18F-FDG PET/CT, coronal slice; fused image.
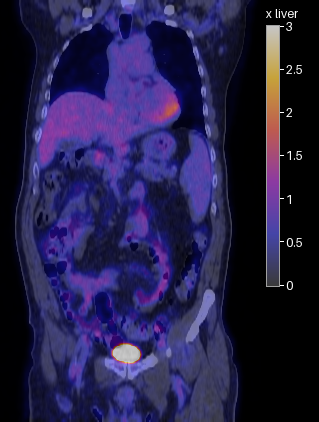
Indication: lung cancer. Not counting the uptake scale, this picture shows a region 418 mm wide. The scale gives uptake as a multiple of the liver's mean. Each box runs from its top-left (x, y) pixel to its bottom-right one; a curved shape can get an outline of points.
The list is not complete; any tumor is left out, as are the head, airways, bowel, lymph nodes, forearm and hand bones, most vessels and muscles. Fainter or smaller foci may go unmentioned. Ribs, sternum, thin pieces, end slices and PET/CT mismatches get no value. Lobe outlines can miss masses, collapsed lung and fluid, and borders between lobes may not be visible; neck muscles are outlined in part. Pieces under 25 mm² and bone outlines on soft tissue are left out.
The plane lies in the middle of the trunk.
Structures:
Urinary bladder: (111, 344) to (138, 362); peak above 3 times the liver's mean, the top of the scale
Gallbladder: (58, 141) to (79, 152)
Liver: (38, 94) to (144, 168); mean uptake on this slice 1.0 times the whole liver's mean
Left lower lobe: (175, 119) to (204, 133)
Right middle lobe: (50, 72) to (106, 99); mean uptake 0.3 times the liver's
Left upper lobe: (147, 22) to (202, 121); mean uptake 0.2 times the liver's
Right upper lobe: (54, 25) to (110, 74); mean uptake 0.2 times the liver's
Pancreas: (103, 159) to (121, 180) and (141, 159) to (161, 180) and (164, 175) to (172, 177) and (159, 166) to (163, 168); mean uptake 0.7 times the liver's
Spleen: (180, 131) to (210, 221); mean uptake 0.7 times the liver's
Stomach: (142, 131) to (176, 158) and (86, 153) to (93, 165); mean uptake 0.7 times the liver's
Myocardium: outline (156, 84) (169, 84) (169, 87) (176, 94) (177, 102) (180, 106) (180, 115) (176, 121) (173, 121) (172, 124) (167, 124) (166, 127) (145, 127) (144, 124) (140, 124) (138, 121) (138, 109) (146, 122) (165, 122) (173, 112) (173, 103) (168, 94) (164, 93) (163, 90) (153, 90)
Left atrium: (138, 91) to (148, 105)
Right atrium: (105, 81) to (134, 115); mean uptake 0.8 times the liver's
Left ventricle: (140, 91) to (172, 121); mean uptake 1.1 times the liver's
Aorta: (118, 34) to (150, 65) and (130, 84) to (134, 90); mean uptake 0.8 times the liver's
Left external iliac or femoral artery: (161, 334) to (165, 340)
Right femoral artery: (69, 353) to (76, 377)
Right external iliac or femoral artery: (77, 334) to (85, 349)
Left external iliac or femoral vein: (158, 338) to (164, 349)
Right external iliac or femoral vein: (76, 344) to (87, 374)
Portal and splenic vein: (151, 166) to (174, 174) and (116, 169) to (124, 177) and (135, 163) to (147, 168) and (92, 134) to (97, 140)
Pulmonary artery: (128, 56) to (153, 74); mean uptake 0.8 times the liver's
Left gluteus minimus: (207, 309) to (212, 318)
Left iliopsoas: (167, 300) to (201, 380); mean uptake 0.3 times the liver's
Right iliopsoas: (50, 328) to (79, 358)
Left ilium: outline (205, 291) (212, 291) (213, 299) (211, 305) (208, 306) (206, 315) (199, 322) (195, 337) (192, 340) (186, 340) (190, 328) (200, 315); mean uptake 0.4 times the liver's
Left pubic bone: (127, 356) to (156, 377); mean uptake 0.6 times the liver's
Left acetabulum and superior pubic ramus: (167, 350) to (170, 355)
Right pubic bone: (105, 359) to (125, 377); mean uptake 0.7 times the liver's
Left clavicle: (164, 6) to (173, 15)
Right clavicle: (83, 9) to (90, 18)
Vertebra: (121, 0) to (134, 5)
Right ribs: (81, 25) to (90, 33) and (63, 41) to (67, 49) and (53, 56) to (57, 68) and (48, 75) to (51, 83) and (45, 91) to (49, 99) and (42, 106) to (46, 118) and (35, 128) to (40, 143) and (34, 163) to (38, 177)
Left ribs: (166, 22) to (176, 27) and (187, 31) to (192, 37) and (193, 47) to (198, 58) and (198, 66) to (202, 74) and (201, 88) to (204, 96) and (203, 106) to (207, 115) and (205, 125) to (210, 137) and (211, 150) to (215, 162) and (213, 175) to (216, 187) and (211, 203) to (215, 212)